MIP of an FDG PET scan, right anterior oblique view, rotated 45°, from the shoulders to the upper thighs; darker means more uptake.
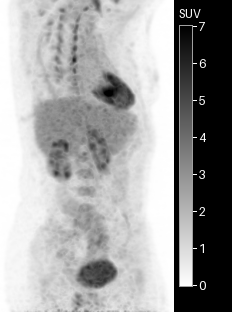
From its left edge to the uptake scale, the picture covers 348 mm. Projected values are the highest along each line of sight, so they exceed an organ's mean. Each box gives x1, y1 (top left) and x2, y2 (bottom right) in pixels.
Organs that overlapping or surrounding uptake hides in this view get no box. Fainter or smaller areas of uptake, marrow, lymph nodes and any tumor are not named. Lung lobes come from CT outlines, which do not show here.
The heart is at x1=74 y1=61 x2=137 y2=111, peak above SUV 7, the top of the scale. The liver is at x1=32 y1=96 x2=141 y2=164, projected value about SUV 3.0. Left kidney, x1=81 y1=121 x2=114 y2=180, peak SUV 5.1 in this picture. Right kidney, x1=43 y1=131 x2=77 y2=185, peak SUV 5.8 in this picture. Urinary bladder, x1=75 y1=258 x2=118 y2=289, peak SUV 5.8 in this picture.
There is a focus of increased uptake in the chest, left of the midline (peak SUV 6.1 in this picture), at x1=70 y1=54 x2=76 y2=64. A focus of increased uptake lies in the chest, left of the midline, at x1=71 y1=44 x2=76 y2=51; peak SUV 4.9 in this picture. Focal uptake in the lower neck, left of the midline, at x1=92 y1=0 x2=101 y2=10: peak SUV 4.7 in this picture.